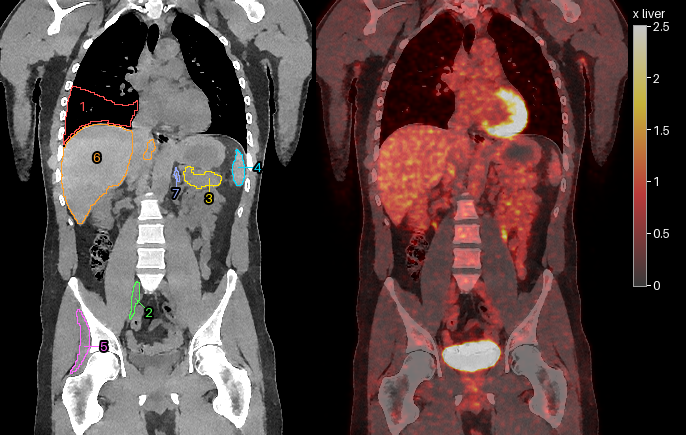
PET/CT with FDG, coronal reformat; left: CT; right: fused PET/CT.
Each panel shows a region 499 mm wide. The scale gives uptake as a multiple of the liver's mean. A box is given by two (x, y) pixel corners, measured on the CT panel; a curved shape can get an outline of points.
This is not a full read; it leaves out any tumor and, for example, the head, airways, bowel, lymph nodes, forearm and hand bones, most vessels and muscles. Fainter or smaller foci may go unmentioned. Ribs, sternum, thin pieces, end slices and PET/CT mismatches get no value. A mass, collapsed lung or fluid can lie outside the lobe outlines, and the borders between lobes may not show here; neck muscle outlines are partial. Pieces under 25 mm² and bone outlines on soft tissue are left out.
The plane lies in the middle of the trunk.
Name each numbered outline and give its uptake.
1: right lower lobe, mean uptake 0.2 times the liver's
2: right iliac vein, mean uptake 0.7 times the liver's
3: pancreas, mean uptake 0.8 times the liver's
4: spleen, mean uptake 0.7 times the liver's
5: right gluteus minimus, mean uptake 0.2 times the liver's
6: liver, here 1.0 times the whole liver's mean
7: left adrenal gland
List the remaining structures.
Right adrenal gland: (126, 180)-(130, 189)
Urinary bladder: (132, 349)-(179, 365); peak above 2.5 times the liver's mean, the top of the scale
Right kidney: (93, 192)-(112, 226)
Left lower lobe: (204, 119)-(246, 148); mean uptake 0.2 times the liver's
Right middle lobe: (73, 76)-(137, 104); mean uptake 0.3 times the liver's
Left upper lobe: (172, 12)-(245, 123); mean uptake 0.2 times the liver's
Right upper lobe: (76, 14)-(146, 78); mean uptake 0.2 times the liver's
Stomach: (171, 134)-(224, 166); mean uptake 0.5 times the liver's; in or next to it: peak above 2.5 times the liver's mean, the top of the scale
Myocardium: outline (185, 87) (196, 87) (203, 91) (211, 111) (211, 120) (206, 128) (190, 134) (180, 133) (176, 126) (194, 127) (199, 125) (204, 120) (204, 107) (199, 96) (194, 93) (183, 93); above 2.5 times the liver's mean, the top of the scale
Left atrium: (149, 81)-(180, 124); mean uptake 0.9 times the liver's
Right atrium: (140, 94)-(153, 120); mean uptake 0.8 times the liver's
Left ventricle: (177, 94)-(203, 126); mean uptake 1.5 times the liver's
Aorta: (152, 152)-(169, 185) and (156, 40)-(178, 60); mean uptake 0.8 times the liver's
Left iliac vein: (158, 281)-(171, 298) and (177, 309)-(185, 328); mean uptake 0.6 times the liver's
Inferior vena cava: (127, 112)-(153, 181); mean uptake 0.8 times the liver's
Portal and splenic vein: (192, 167)-(204, 173)
Pulmonary artery: (152, 60)-(182, 74); mean uptake 0.9 times the liver's
Left gluteus medius: (230, 284)-(255, 361); mean uptake 0.2 times the liver's
Right gluteus medius: (52, 289)-(78, 380); mean uptake 0.2 times the liver's
Left gluteus minimus: (221, 305)-(241, 363); mean uptake 0.2 times the liver's
Left iliopsoas: (164, 216)-(225, 330); mean uptake 0.2 times the liver's
Right iliopsoas: (79, 219)-(135, 331); mean uptake 0.2 times the liver's
Left ilium and acetabulum: outline (229, 269) (234, 270) (237, 278) (235, 279) (234, 289) (231, 291) (221, 314) (219, 327) (221, 344) (219, 346) (204, 346) (193, 356) (193, 370) (190, 371) (189, 351) (194, 332) (208, 319) (221, 301) (226, 290) (227, 270); mean uptake 0.4 times the liver's
Left inferior pubic (ischiopubic) ramus: (170, 391)-(178, 403)
Right ilium and acetabulum: outline (71, 276) (75, 276) (79, 294) (90, 311) (115, 336) (120, 349) (125, 375) (121, 374) (121, 367) (108, 355) (93, 354) (90, 350) (90, 326) (79, 301) (68, 283); mean uptake 0.3 times the liver's
Right inferior pubic (ischiopubic) ramus: (138, 395)-(145, 404)
Left femur: (196, 345)-(251, 428); mean uptake 0.1 times the liver's
Right femur: (62, 351)-(118, 434); mean uptake 0.1 times the liver's
Left scapula: (236, 0)-(263, 20); mean uptake 0.4 times the liver's
Right scapula: outline (48, 0) (55, 0) (57, 4) (63, 7) (78, 4) (61, 17) (59, 28) (50, 34) (48, 26) (54, 16) (54, 11); mean uptake 0.4 times the liver's
Vertebrae (parts of 7 levels): (149, 0)-(160, 1) and (145, 2)-(162, 16) and (147, 192)-(151, 193) and (138, 199)-(160, 218) and (136, 224)-(164, 241) and (136, 247)-(164, 266) and (138, 272)-(163, 290); mean uptake 0.8 times the liver's
Right ribs: (128, 0)-(142, 10) and (104, 11)-(120, 29) and (83, 39)-(91, 48) and (72, 64)-(78, 70) and (65, 81)-(71, 89) and (62, 97)-(67, 104) and (60, 111)-(64, 120) and (58, 127)-(62, 139) and (58, 145)-(61, 160) and (56, 170)-(59, 180) and (59, 196)-(64, 205) and (68, 219)-(71, 225)
Left ribs: (165, 5)-(171, 10) and (195, 15)-(207, 26) and (219, 37)-(227, 44) and (232, 61)-(238, 69) and (239, 79)-(243, 88) and (244, 96)-(248, 104) and (246, 114)-(250, 123) and (247, 132)-(251, 145) and (247, 155)-(251, 169) and (244, 179)-(248, 191) and (238, 207)-(242, 216)
Increased uptake in or close to the urinary bladder lies at (126, 341)-(183, 370); peak above 2.5 times the liver's mean, the top of the scale. The bladder's area of uptake on PET is larger than its outline on the CT.